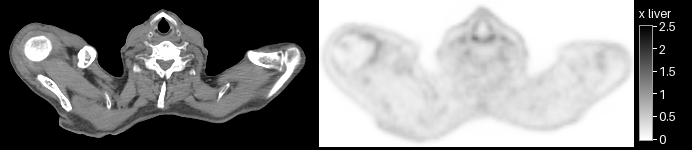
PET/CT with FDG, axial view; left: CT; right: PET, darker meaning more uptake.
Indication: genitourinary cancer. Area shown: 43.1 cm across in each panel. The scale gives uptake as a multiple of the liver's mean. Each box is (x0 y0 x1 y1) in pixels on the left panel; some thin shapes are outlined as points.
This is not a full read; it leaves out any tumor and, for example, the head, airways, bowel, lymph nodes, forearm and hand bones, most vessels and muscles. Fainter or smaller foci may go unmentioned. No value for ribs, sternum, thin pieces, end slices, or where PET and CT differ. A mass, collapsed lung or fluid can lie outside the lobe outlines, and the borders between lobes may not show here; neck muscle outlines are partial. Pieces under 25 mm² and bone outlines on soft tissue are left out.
Level of the lower cervical spine.
[{"structure": "left deep back muscles (part)", "location": "(168 78 189 99)", "uptake": "mean uptake 0.4 times the liver's"}, {"structure": "right deep back muscles (part)", "location": "(138 74 157 99)", "uptake": "mean uptake 0.4 times the liver's"}, {"structure": "left clavicle", "location": "(248 51 283 68)", "uptake": "mean uptake 0.4 times the liver's"}, {"structure": "right clavicle", "location": "(76 46 95 67)", "uptake": "mean uptake 0.4 times the liver's"}, {"structure": "right humerus", "location": "(24 36 52 63)", "uptake": "mean uptake 0.2 times the liver's"}, {"structure": "left scapula", "location": "outline 292,48 297,50 298,62 282,85 269,95 286,71 284,53", "uptake": "mean uptake 0.3 times the liver's"}, {"structure": "right scapula", "location": "outline 39,73 55,83 67,99 70,105 69,110 65,109 58,96 38,79", "uptake": "mean uptake 0.4 times the liver's"}, {"structure": "vertebrae (parts of three levels)", "location": "(157 41 176 51) and (146 42 151 46) and (180 42 187 48) and (136 48 193 76) and (134 65 140 72) and (189 68 194 74) and (158 82 165 107)", "uptake": "mean uptake 0.5 times the liver's"}]